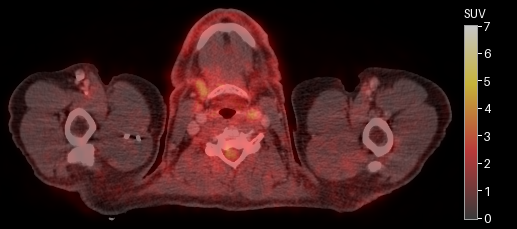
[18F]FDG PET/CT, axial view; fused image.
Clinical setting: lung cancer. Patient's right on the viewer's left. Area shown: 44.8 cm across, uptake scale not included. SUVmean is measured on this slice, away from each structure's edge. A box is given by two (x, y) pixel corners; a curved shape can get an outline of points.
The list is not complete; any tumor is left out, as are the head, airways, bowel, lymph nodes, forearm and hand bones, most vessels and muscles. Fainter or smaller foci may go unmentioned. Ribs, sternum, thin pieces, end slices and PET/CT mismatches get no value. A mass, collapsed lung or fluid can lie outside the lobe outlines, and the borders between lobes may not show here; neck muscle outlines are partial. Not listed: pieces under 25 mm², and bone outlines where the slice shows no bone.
Level of the middle cervical spine.
[{"structure": "left humerus", "location": "(363, 118)-(392, 156)", "uptake": "SUVmean 0.9"}, {"structure": "right humerus", "location": "(65, 108)-(95, 151)", "uptake": "SUVmean 0.9"}, {"structure": "left scapula", "location": "(368, 163)-(384, 172)"}, {"structure": "right scapula", "location": "(67, 146)-(93, 166)"}, {"structure": "cervical vertebra", "location": "outline (251, 132) (250, 134) (248, 134) (245, 136) (245, 140) (248, 142) (250, 142) (252, 139) (256, 138) (260, 133) (262, 133) (261, 140) (258, 142) (259, 147) (256, 151) (249, 152) (239, 163) (236, 164) (236, 166) (232, 166) (231, 164) (229, 164) (227, 161) (223, 160) (218, 155) (209, 155) (206, 154) (206, 144) (208, 142) (210, 142) (211, 144) (214, 145) (218, 144) (219, 143) (219, 139) (217, 138) (217, 136) (222, 135) (223, 133) (224, 133) (224, 135) (222, 136) (222, 138) (226, 142) (229, 141) (233, 142) (234, 141) (238, 141) (240, 138) (240, 135) (242, 133) (243, 135) (247, 135) (248, 133)"}]